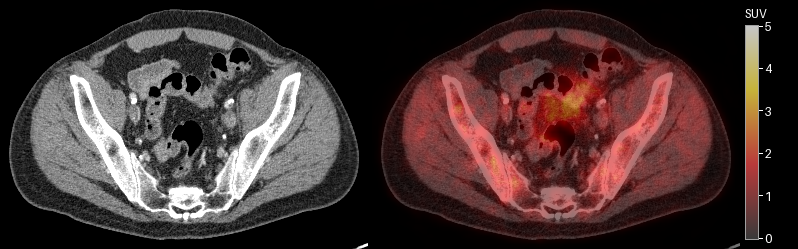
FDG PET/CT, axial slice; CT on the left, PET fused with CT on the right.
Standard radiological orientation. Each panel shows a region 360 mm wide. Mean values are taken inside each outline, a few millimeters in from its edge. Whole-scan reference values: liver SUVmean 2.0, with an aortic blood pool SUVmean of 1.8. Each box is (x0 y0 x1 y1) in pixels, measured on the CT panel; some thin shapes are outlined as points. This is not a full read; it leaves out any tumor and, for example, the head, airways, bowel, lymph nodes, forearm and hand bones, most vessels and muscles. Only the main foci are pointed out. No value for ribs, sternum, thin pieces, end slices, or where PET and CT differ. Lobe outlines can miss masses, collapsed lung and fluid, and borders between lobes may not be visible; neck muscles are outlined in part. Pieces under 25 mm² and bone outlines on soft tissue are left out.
Pelvis.
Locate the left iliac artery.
At (224 98 233 107).
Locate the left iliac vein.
At (223 109 236 127).
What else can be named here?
Right gluteus medius: (34 88 108 179); mean SUV 1.0
Sacrum: (131 151 236 219); mean SUV 1.1
Right iliopsoas muscle: (75 66 125 127); mean SUV 0.8
Left gluteus minimus: outline 303,81 311,81 316,88 310,108 296,133 287,142 275,145 294,116 298,89; mean SUV 0.9
Left gluteus medius: (263 91 336 176); mean SUV 0.9
Left iliopsoas muscle: (237 66 293 128); mean SUV 0.9
Left iliac bone: outline 295,72 300,76 293,116 271,144 247,190 237,199 232,177 238,149 244,137 274,110 281,83; mean SUV 1.6
Right gluteus minimus: outline 61,80 65,80 70,88 74,113 93,141 94,151 84,147 75,137 61,113 58,105 58,81; mean SUV 1.0
Right iliac artery: (129 92 136 103)
Left gluteus maximus: outline 314,166 324,168 324,174 314,184 272,197 235,216 235,208 271,181; mean SUV 0.7
Right iliac vein: (129 104 140 122)
Right iliac bone: outline 71,75 88,83 100,116 119,135 127,149 136,180 133,197 126,196 115,182 97,144 81,125; mean SUV 1.7
Right gluteus maximus: outline 38,155 104,192 127,201 142,217 124,216 58,187 41,170; mean SUV 0.6